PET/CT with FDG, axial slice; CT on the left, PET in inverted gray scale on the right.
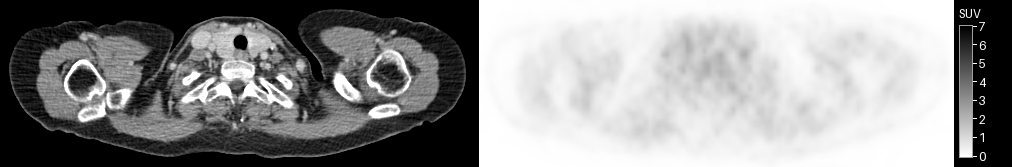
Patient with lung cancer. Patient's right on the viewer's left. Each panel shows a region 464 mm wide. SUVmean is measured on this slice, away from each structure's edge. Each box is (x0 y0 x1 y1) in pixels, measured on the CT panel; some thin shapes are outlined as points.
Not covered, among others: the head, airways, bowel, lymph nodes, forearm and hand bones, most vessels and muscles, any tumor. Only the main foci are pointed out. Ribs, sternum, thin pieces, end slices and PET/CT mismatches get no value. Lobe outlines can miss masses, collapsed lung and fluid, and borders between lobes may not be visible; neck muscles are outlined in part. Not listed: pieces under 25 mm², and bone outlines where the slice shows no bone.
Lower neck and top of the chest.
Left thyroid lobe, (243 30 269 57), SUVmean about 1.3. Right thyroid lobe (213 27 240 57): SUVmean about 1.5. Left deep back muscles, (243 99 268 123), SUVmean about 1.0. Right deep back muscles (204 98 229 120): SUVmean about 0.8. The left clavicle is at (335 74 361 100), SUVmean about 0.5. Right clavicle, (106 89 129 107), SUVmean about 0.8. The left humerus is at (367 50 410 97), SUVmean about 0.4. Right humerus, (64 59 105 102), SUVmean about 0.5. Left scapula, (370 102 399 117), SUVmean about 0.5. Right scapula (79 92 106 120): SUVmean about 0.5. Vertebrae (parts of two levels), (221 61 254 78) and (244 82 271 103) and (201 84 229 101) and (223 91 231 98), SUVmean about 1.7. Right ribs: (183 73 200 84) and (183 79 213 101). Left ribs: (276 76 291 87) and (260 79 291 106).